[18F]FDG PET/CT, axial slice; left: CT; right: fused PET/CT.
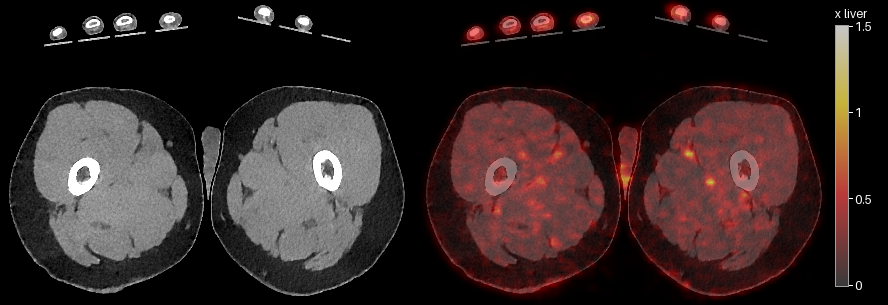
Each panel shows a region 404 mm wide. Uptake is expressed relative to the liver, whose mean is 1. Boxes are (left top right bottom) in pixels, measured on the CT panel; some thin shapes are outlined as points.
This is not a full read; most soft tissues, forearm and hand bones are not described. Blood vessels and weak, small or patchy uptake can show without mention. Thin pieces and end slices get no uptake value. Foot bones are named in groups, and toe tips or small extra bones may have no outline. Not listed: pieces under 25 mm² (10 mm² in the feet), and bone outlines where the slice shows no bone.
Thighs.
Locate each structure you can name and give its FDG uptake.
Anatomy and uptake:
Left femur: (313 149 341 189); mean uptake 0.2 times the liver's
Right femur: (67 157 100 194); mean uptake 0.2 times the liver's